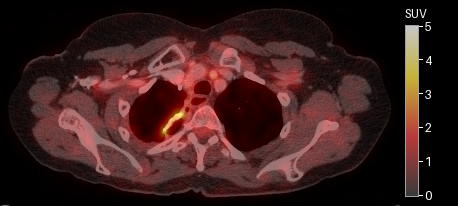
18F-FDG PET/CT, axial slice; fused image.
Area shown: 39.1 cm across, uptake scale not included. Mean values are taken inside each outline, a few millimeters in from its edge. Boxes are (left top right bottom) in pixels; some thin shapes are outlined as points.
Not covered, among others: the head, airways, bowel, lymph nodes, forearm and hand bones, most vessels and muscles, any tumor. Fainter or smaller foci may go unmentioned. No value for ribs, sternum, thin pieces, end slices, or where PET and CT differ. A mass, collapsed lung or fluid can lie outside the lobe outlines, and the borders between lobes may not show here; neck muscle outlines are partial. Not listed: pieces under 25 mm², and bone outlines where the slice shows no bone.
Thoracic level.
On this slice:
Left upper lobe: (214 78 282 151); SUVmean about 0.5
Right upper lobe: (129 81 185 142) and (170 121 181 133); SUVmean about 0.7
Left deep back muscles: (205 149 228 166); SUVmean about 0.7
Right deep back muscles: (168 147 195 166); SUVmean about 0.7
Left clavicle: (220 48 241 69); SUVmean about 1.0
Right clavicle: (148 46 184 73); SUVmean about 0.7
Left scapula: outline 323,120 336,122 337,127 324,132 297,160 299,177 289,180 280,170 263,170 269,163 305,147; SUVmean about 0.9
Right scapula: outline 66,109 77,112 101,139 129,154 137,166 116,148 101,146 100,160 109,173 97,170 95,156 81,143 78,135 60,126 59,116; SUVmean about 1.0
Vertebrae (parts of two levels): (189 106 221 129) and (188 134 196 140) and (209 136 218 142) and (172 142 186 151) and (196 144 205 170); SUVmean about 1.4
Right ribs: (139 78 156 91) and (119 100 128 114) and outline 186,124 188,127 187,132 171,148 156,153 146,153 152,147 158,146 182,131 and (119 127 127 140)
Left ribs: (243 70 264 82) and (279 92 288 103) and (282 121 290 136) and (218 127 246 159)
Focal uptake in the chest, right of the midline, next to the right upper lobe, at (170 111 183 120): peak SUV 3.5 in this picture. A focus of increased uptake lies in the right lung field, in or next to the right upper lobe, at (161 125 166 134); peak SUV 3.2 in this picture.